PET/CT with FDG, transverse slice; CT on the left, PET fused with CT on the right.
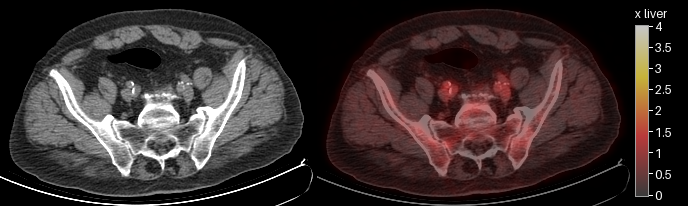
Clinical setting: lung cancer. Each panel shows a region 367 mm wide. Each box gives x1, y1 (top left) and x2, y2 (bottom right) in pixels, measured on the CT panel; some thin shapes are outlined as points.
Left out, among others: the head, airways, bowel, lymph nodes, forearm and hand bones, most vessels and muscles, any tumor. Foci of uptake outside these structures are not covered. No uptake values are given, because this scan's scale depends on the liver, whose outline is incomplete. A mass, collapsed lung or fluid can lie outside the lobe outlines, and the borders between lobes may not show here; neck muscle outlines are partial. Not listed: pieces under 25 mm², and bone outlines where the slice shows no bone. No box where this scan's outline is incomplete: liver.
Pelvis.
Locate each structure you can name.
Anatomy:
Left iliac artery: x1=181 y1=74 x2=191 y2=85
Right iliac artery: x1=126 y1=81 x2=132 y2=87
Left iliac vein: x1=179 y1=84 x2=193 y2=99
Right iliac vein: x1=121 y1=88 x2=131 y2=99
Left deep back muscles: x1=168 y1=156 x2=191 y2=176
Right deep back muscles: x1=134 y1=159 x2=157 y2=179
Left gluteus maximus: x1=213 y1=131 x2=270 y2=164
Right gluteus maximus: x1=49 y1=152 x2=112 y2=179
Left gluteus medius: x1=218 y1=69 x2=281 y2=144
Right gluteus medius: x1=26 y1=87 x2=104 y2=155
Left gluteus minimus: x1=235 y1=62 x2=261 y2=109
Right gluteus minimus: outline 49,81 55,84 65,105 79,124 70,121 61,113 48,91
Left iliopsoas: x1=192 y1=52 x2=242 y2=106
Right iliopsoas: x1=65 y1=73 x2=116 y2=118
Left ilium: outline 242,60 245,69 240,97 214,140 209,157 197,168 191,154 196,139 206,129 208,117 205,108 215,109 225,101
Right ilium: outline 52,70 64,79 85,114 98,121 106,116 111,117 110,128 113,135 127,147 132,158 127,175 123,175 113,163 110,154 91,130 71,113 56,80 50,75
Sacrum: x1=112 y1=95 x2=204 y2=168 and x1=162 y1=94 x2=172 y2=98